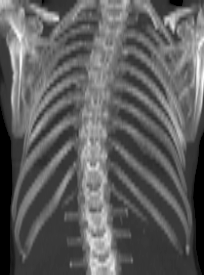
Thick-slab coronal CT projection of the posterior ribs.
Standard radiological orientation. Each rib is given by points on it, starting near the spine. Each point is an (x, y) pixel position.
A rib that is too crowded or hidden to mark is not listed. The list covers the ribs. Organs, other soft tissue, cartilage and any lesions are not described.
Right 2nd rib: (63, 19)
Right 4th rib: (84, 28)
Right 5th rib: (80, 45)
Right 6th rib: (74, 64) (49, 83)
Right 7th rib: (70, 80) (46, 100) (23, 147)
Right 8th rib: (66, 102) (43, 122) (21, 162)
Right 9th rib: (64, 123) (42, 147) (23, 175)
Right 10th rib: (63, 151) (43, 179) (23, 205)
Right 11th rib: (64, 183) (45, 213) (28, 243)
Right 12th rib: (65, 202)
Left 1st rib: (144, 1)
Left 2nd rib: (143, 12) (164, 28)
Left 3rd rib: (143, 27) (160, 41)
Left 4th rib: (141, 37)
Left 5th rib: (137, 51) (152, 68)
Left 6th rib: (132, 68) (149, 82) (166, 104)
Left 7th rib: (127, 86) (146, 99) (164, 118)
Left 8th rib: (125, 104) (144, 119) (163, 136)
Left 9th rib: (122, 125) (142, 141) (163, 159)
Left 10th rib: (121, 149) (142, 169) (164, 191)
Left 11th rib: (122, 174) (144, 200) (168, 228)
Left 12th rib: (123, 198) (144, 217)